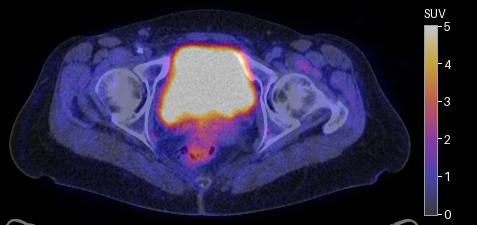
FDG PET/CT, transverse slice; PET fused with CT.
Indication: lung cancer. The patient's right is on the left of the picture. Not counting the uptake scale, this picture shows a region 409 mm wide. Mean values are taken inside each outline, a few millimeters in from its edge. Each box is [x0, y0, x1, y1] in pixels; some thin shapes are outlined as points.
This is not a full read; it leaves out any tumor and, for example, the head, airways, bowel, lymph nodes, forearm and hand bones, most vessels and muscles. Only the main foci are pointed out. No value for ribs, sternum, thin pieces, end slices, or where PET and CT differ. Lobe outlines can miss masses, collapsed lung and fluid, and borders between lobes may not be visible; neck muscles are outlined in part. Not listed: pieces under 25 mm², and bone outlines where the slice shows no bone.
Pelvic level.
The urinary bladder is at [154, 47, 248, 121], peak above SUV 5, the top of the scale. Left femoral artery: [273, 47, 281, 55]. The right femoral artery is at [135, 44, 143, 52]. Left femoral vein at [266, 52, 274, 60]. Right femoral vein: [142, 47, 151, 57]. The left gluteus maximus is at outline 355,124 360,129 354,140 337,154 290,169 246,191 233,191 227,185 227,176 238,167 249,166 270,153 281,152 318,136 343,132, SUVmean 0.6. The right gluteus maximus is at outline 56,118 81,129 111,136 163,164 178,176 180,189 167,191 117,163 69,148 59,142 53,131, SUVmean 0.6. Right gluteus medius, [56, 75, 81, 123], SUVmean 1.0. The right gluteus minimus is at [76, 90, 101, 119]. Left iliopsoas, [286, 53, 318, 79], SUVmean 1.2. The right iliopsoas is at [109, 47, 134, 63], SUVmean 1.0. The left hip bone around the acetabulum is at outline 239,50 277,73 277,79 266,93 266,100 272,109 274,106 298,121 294,129 260,152 256,149 264,134 264,115 259,99 261,89 255,80 249,79 233,54, SUVmean 1.0. The right hip bone around the acetabulum is at outline 167,55 171,55 171,65 155,84 149,106 146,123 151,141 149,146 116,125 112,115 131,109 141,95 142,100 146,95 146,84 136,79 133,69, SUVmean 0.7. Coccyx or lowest sacrum at [198, 176, 211, 186]. Left femur, [272, 72, 347, 132], SUVmean 0.6. Right femur [95, 68, 140, 114]: SUVmean 0.5.